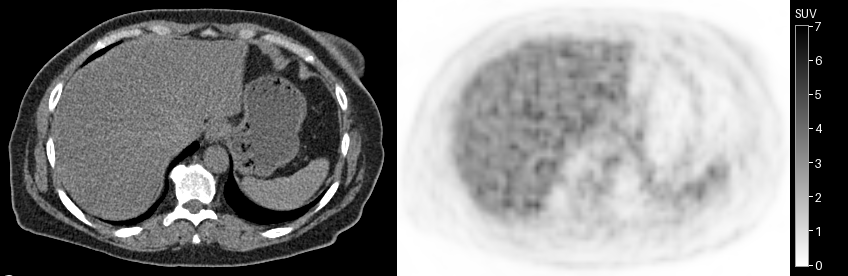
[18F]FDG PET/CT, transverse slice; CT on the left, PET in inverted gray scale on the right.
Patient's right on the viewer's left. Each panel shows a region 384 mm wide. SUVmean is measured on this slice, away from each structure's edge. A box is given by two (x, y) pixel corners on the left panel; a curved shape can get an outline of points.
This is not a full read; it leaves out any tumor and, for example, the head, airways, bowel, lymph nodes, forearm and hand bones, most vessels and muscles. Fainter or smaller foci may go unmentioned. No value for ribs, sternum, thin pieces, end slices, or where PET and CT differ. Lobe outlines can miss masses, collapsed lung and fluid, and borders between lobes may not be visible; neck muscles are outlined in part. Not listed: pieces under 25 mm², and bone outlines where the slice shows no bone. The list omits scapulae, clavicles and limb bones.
Level of the lung bases and upper abdomen.
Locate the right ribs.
At (97, 42)-(102, 48) and (49, 83)-(62, 108) and (48, 137)-(53, 165) and (58, 189)-(90, 224) and (114, 228)-(141, 236).
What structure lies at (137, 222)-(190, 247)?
Right deep back muscles, SUVmean 1.0.
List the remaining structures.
Liver: (54, 37)-(247, 219); SUVmean 2.9
Left lower lobe: outline (229, 176) (245, 199) (268, 211) (295, 211) (319, 199) (298, 218) (259, 224) (243, 218) (226, 201) (225, 185); SUVmean 1.0
Inferior vena cava: (175, 126)-(193, 142)
Right lower lobe: (120, 200)-(159, 224) and (175, 143)-(198, 162)
Stomach: (229, 71)-(305, 176); SUVmean 0.9
Vertebra: (169, 165)-(214, 202) and (163, 208)-(214, 225); SUVmean 2.0
Left deep back muscles: (200, 220)-(253, 247); SUVmean 0.9
Right middle lobe: (91, 49)-(104, 58)
Left ribs: (336, 85)-(345, 108) and (342, 132)-(348, 153) and (317, 182)-(338, 208) and (263, 228)-(291, 236)
Aorta: (203, 145)-(228, 171); SUVmean 2.4
Spleen: (242, 157)-(328, 210); SUVmean 2.2